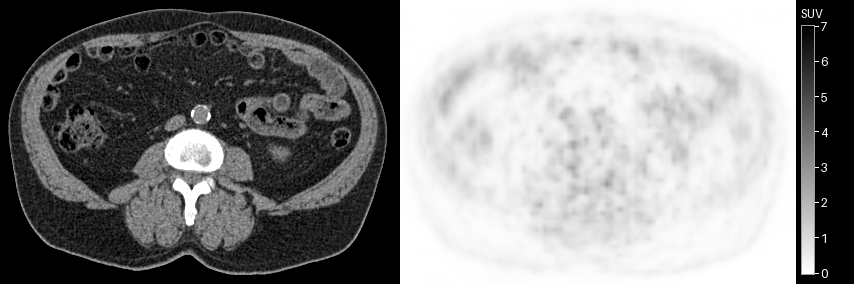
PET/CT with FDG, transverse slice; CT on the left, PET in inverted gray scale on the right.
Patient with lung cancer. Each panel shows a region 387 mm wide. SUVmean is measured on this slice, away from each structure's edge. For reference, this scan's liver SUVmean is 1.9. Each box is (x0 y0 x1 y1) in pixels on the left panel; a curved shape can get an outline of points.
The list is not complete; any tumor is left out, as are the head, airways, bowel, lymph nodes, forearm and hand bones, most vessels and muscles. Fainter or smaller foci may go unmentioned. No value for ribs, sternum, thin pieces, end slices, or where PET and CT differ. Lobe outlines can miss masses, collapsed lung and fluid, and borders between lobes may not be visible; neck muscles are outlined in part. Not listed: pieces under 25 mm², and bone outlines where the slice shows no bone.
Abdomen.
| Structure | Location | Uptake |
|---|---|---|
| left kidney | (271 146 288 160) | - |
| aorta | (191 104 210 123) | mean SUV 1.4, below the liver |
| IVC | (165 115 185 129) | - |
| left paraspinal muscles | (199 193 250 246) | mean SUV 0.9 |
| right paraspinal muscles | (128 190 181 243) | mean SUV 0.9 |
| left psoas muscle | (225 147 250 180) | mean SUV 1.0 |
| right psoas muscle | (135 144 164 177) | mean SUV 0.9 |
| vertebrae (parts of two levels) | (165 130 222 171) and (208 178 213 188) and outline 177,179 181,179 191,190 202,183 210,189 208,192 200,192 194,201 196,214 190,225 186,223 185,196 174,188 | mean SUV 1.3 |